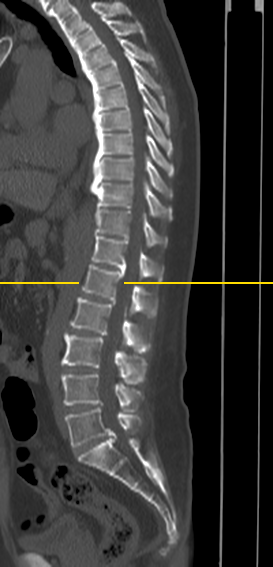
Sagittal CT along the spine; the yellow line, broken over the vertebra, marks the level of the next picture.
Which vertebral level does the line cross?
The line runs through the body of L1.
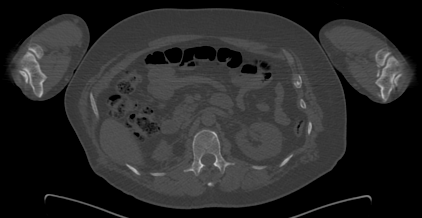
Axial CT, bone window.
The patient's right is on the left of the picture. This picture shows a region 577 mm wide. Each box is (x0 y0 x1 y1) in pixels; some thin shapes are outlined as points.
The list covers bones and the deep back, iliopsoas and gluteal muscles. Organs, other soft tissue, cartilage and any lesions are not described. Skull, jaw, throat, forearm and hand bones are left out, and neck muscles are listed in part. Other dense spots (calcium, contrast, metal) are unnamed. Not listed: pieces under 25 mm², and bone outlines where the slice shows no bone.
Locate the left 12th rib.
At (252 166 266 169).
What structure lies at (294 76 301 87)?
Left 8th rib.
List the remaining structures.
Left deep back muscles: (217 166 262 190)
Left humerus: (376 56 399 100)
L1 vertebra: (184 129 233 175)
Right deep back muscles: (155 173 205 194)
Right humerus: (21 51 46 96)
Left 9th rib: (301 100 305 107)
Left psoas: (224 140 228 150)
Left 10th rib: (308 122 311 134)
Right psoas: (185 149 189 158)
Right 10th rib: (90 96 98 116)
Right 11th rib: (126 164 139 174)
Right 12th rib: (151 173 165 175)
Left 11th rib: (280 155 292 166)